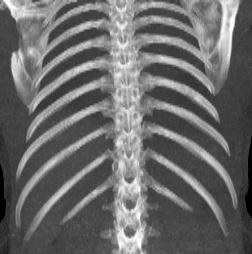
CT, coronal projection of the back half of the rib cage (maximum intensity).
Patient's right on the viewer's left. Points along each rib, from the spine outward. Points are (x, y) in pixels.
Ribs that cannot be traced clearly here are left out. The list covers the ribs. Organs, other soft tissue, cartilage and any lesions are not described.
Right 4th rib: (92, 6) (71, 13) (52, 28)
Left 4th rib: (150, 3) (171, 7)
Right 5th rib: (92, 23) (72, 31) (51, 45)
Left 5th rib: (150, 19) (171, 22) (192, 31)
Right 6th rib: (93, 42) (73, 51) (53, 63)
Left 6th rib: (151, 37) (172, 40) (194, 50)
Right 7th rib: (95, 63) (75, 70) (55, 84)
Left 7th rib: (153, 57) (174, 62) (196, 72)
Right 8th rib: (96, 83) (76, 93) (56, 105)
Left 8th rib: (154, 80) (176, 85) (197, 98)
Right 9th rib: (98, 107) (77, 116) (57, 129)
Left 9th rib: (156, 104) (177, 110) (198, 122)
Right 10th rib: (99, 132) (78, 143) (58, 158)
Left 10th rib: (157, 129) (178, 138) (199, 152)
Right 11th rib: (100, 159) (80, 175) (59, 193)
Left 11th rib: (158, 157) (179, 171) (201, 190)
Right 12th rib: (101, 188) (80, 205)
Left 12th rib: (159, 188) (180, 202)